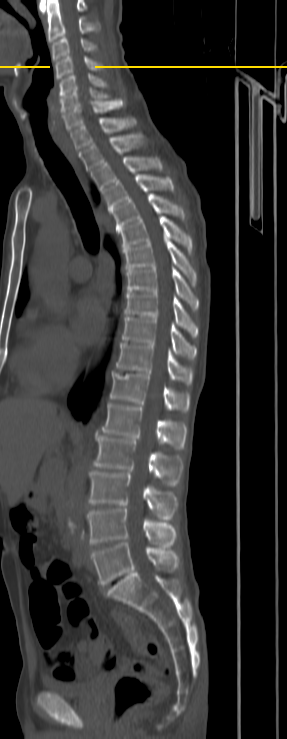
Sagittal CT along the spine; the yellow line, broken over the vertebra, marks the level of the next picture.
Level: C4.
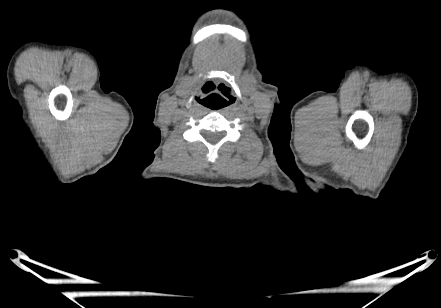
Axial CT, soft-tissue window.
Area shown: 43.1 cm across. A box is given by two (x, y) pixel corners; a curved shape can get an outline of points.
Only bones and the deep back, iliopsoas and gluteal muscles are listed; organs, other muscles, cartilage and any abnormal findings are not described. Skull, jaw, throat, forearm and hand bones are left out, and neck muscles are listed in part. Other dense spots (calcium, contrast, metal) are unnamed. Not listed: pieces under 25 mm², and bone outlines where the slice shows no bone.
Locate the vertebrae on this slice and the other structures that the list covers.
| Structure | Location |
|---|---|
| C4 | outline (211, 113) (217, 113) (227, 121) (237, 119) (240, 126) (237, 138) (225, 140) (217, 148) (212, 161) (208, 158) (208, 147) (201, 140) (188, 140) (184, 136) (191, 128) (188, 124) (190, 118) (197, 126) |
| left humerus | (346, 110)-(373, 148) |
| right humerus | (48, 85)-(72, 119) |